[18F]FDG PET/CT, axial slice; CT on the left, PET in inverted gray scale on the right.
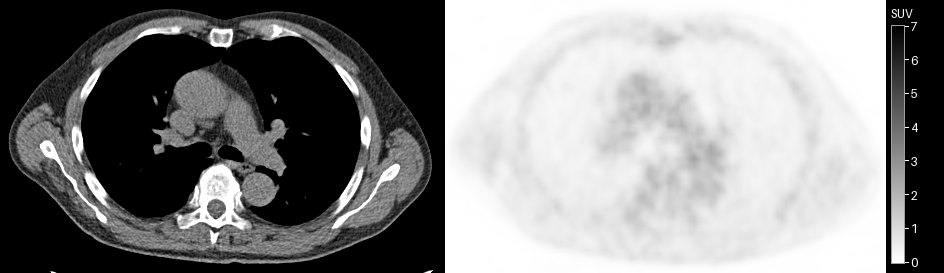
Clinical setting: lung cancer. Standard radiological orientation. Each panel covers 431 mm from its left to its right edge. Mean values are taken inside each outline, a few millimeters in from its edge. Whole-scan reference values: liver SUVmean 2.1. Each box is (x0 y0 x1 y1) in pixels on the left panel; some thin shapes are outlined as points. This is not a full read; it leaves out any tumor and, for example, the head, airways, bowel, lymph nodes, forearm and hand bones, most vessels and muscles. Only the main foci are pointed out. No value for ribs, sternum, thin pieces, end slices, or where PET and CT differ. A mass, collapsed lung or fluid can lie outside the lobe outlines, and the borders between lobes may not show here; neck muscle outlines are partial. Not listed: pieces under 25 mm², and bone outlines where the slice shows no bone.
Thoracic level.
On this slice:
- Left lower lobe: (251 167 349 225); SUVmean 0.5, well below the liver
- Right lower lobe: outline 197,160 209,160 210,163 199,168 181,206 161,216 137,214 178,186
- Left upper lobe: (223 38 359 176); SUVmean 0.4, well below the liver
- Right upper lobe: (82 35 224 214); SUVmean 0.4, well below the liver
- Aorta: (176 70 225 117) and (242 172 275 205); SUVmean 1.6, below the liver
- Pulmonary artery: (226 100 282 168); SUVmean 1.6, below the liver
- Left deep back muscles: (220 227 261 246); SUVmean 0.6
- Right deep back muscles: (168 224 208 245); SUVmean 0.8
- Left scapula: outline 395,164 399,167 397,173 391,179 381,182 362,207 337,227 332,228 337,219 359,207 369,197 382,173
- Right scapula: outline 44,141 49,141 53,145 64,170 74,179 79,192 105,217 105,223 76,191 57,161 44,154 40,147
- Sternum: (209 29 232 46)
- Vertebrae (parts of two levels): (177 166 250 231) and (211 231 218 242); SUVmean 1.1
- Right ribs: (136 27 171 39) and (80 69 99 99) and (72 127 82 160) and (86 174 108 206) and (190 188 198 207)
- Left ribs: (273 27 299 36) and (336 66 358 94) and (360 118 369 148) and outline 359,170 361,170 361,176 355,191 341,207 341,210 334,214 339,206 340,195 and (235 199 243 212)